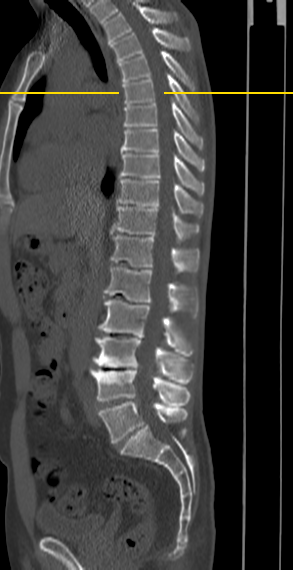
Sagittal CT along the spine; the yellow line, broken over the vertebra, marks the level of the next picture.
The slice is at T6.
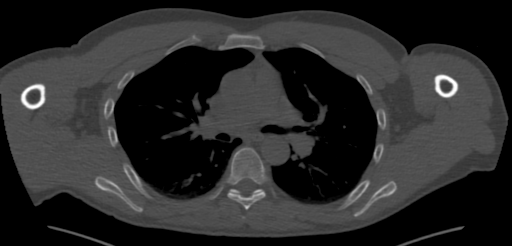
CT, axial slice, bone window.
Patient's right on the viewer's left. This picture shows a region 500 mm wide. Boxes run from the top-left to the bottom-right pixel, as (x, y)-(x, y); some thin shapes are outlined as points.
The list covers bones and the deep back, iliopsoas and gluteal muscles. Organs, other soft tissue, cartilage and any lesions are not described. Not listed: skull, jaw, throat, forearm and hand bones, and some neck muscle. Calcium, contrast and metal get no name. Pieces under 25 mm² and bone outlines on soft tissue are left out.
The T6 vertebra is at (229, 148)-(263, 184) and (228, 191)-(265, 209). Left rib 2 at (301, 43)-(323, 58). Left rib 3 at (357, 76)-(371, 93). The left rib 4 is at (377, 110)-(385, 129). Left rib 5 at (374, 145)-(382, 162). The left rib 6 is at (338, 180)-(368, 209). Right rib 2: (166, 40)-(190, 55). Right rib 3: (117, 73)-(133, 89). The right rib 4 is at (104, 99)-(113, 118). Right rib 5 at (109, 128)-(117, 147). Right rib 6: (124, 165)-(151, 198). Right rib 7 at (210, 186)-(222, 198). Sternum: (220, 34)-(263, 49). The left humerus is at (434, 74)-(458, 98). The right humerus is at (20, 83)-(45, 109). Left scapula: outline (389, 181) (396, 184) (395, 190) (391, 194) (379, 198) (356, 216) (355, 213) (365, 205) (371, 196). The right scapula is at outline (97, 176) (115, 183) (141, 210) (136, 211) (117, 195) (98, 187) (95, 183). Left paraspinal muscles at (251, 200)-(288, 222). Right paraspinal muscles: (206, 200)-(240, 221).